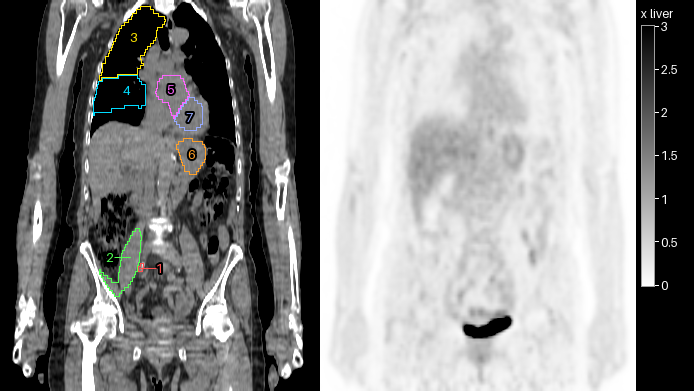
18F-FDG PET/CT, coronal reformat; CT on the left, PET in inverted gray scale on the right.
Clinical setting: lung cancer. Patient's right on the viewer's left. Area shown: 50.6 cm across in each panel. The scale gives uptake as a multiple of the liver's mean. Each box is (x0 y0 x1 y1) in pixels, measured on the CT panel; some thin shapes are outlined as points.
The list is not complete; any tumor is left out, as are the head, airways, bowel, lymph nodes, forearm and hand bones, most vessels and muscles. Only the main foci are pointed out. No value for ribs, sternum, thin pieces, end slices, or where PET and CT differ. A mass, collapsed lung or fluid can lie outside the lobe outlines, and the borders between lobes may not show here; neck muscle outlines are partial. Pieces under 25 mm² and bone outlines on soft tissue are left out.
The plane lies in the middle of the trunk.
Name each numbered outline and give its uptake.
1: right iliac artery
2: right iliopsoas, mean uptake 0.3 times the liver's
3: right upper lobe, mean uptake 0.2 times the liver's
4: right middle lobe, mean uptake 0.3 times the liver's
5: left atrium, mean uptake 0.8 times the liver's
6: stomach, mean uptake 0.9 times the liver's
7: left ventricle, mean uptake 0.7 times the liver's
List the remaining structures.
Urinary bladder: (143 319 186 334); peak over 3 x liver, where the scale ends
Gallbladder: (113 175 130 193); mean uptake 0.3 times the liver's
Liver: (89 122 164 221); here 1.0 times the whole liver's mean
Left lower lobe: (208 128 235 140)
Right lower lobe: (91 106 144 134); mean uptake 0.5 times the liver's
Left upper lobe: (173 3 234 130); mean uptake 0.2 times the liver's
Pancreas: (181 172 194 180)
Myocardium: outline 192,94 198,94 207,103 209,121 206,130 203,130 202,134 196,134 195,137 185,137 184,134 178,134 178,131 174,130 173,119 175,124 179,128 183,128 184,131 196,131 203,124 202,103 198,102
Right atrium: (146 94 167 124); mean uptake 0.8 times the liver's
Aorta: (158 153 175 196) and (172 28 188 40); mean uptake 0.8 times the liver's
Left iliac artery: (171 247 180 259)
Left iliac vein: (161 250 179 268) and (187 278 193 293)
Right common iliac vein: (142 244 150 259)
Right iliac vein: (125 288 130 296)
Inferior vena cava: (143 163 153 218) and (142 113 161 137); mean uptake 0.8 times the liver's
Portal and splenic vein: (132 166 138 168)
Pulmonary artery: (155 53 183 71); mean uptake 0.8 times the liver's
Left gluteus medius: (232 260 248 318); mean uptake 0.2 times the liver's
Right gluteus medius: (67 253 87 321); mean uptake 0.3 times the liver's
Left gluteus minimus: (225 278 239 318)
Right gluteus minimus: outline 89,272 93,275 96,293 88,312 82,315 81,318 78,318 80,310 85,306 89,296
Left iliopsoas: (180 228 225 296) and (221 347 223 352); mean uptake 0.3 times the liver's
Left ilium and acetabulum: outline 232,244 237,244 240,247 242,255 241,259 238,259 235,265 229,269 224,285 223,296 226,303 226,312 223,315 219,315 218,312 209,315 200,325 199,334 195,334 203,300 219,281; mean uptake 0.3 times the liver's
Left inferior pubic (ischiopubic) ramus: (178 347 185 362)
Right ilium and acetabulum: outline 81,244 90,244 98,274 117,300 117,306 123,322 123,331 120,331 118,322 114,321 112,315 108,315 107,312 95,312 93,309 94,300 97,296 97,285 86,256 80,252; mean uptake 0.4 times the liver's
Right inferior pubic (ischiopubic) ramus: (133 347 140 359)
Left femur: (203 313 232 346) and (229 388 232 390); mean uptake 0.2 times the liver's
Right femur: (72 310 115 390); mean uptake 0.3 times the liver's
Left humerus: (247 0 275 102) and (276 160 289 177); mean uptake 0.2 times the liver's
Right humerus: (56 0 87 77); mean uptake 0.2 times the liver's
Left scapula: (230 0 248 18)
Right scapula: (92 0 102 5)
Vertebrae (parts of four levels): (154 0 173 8) and (161 9 168 12) and (155 219 162 221) and (151 225 161 230) and (168 225 171 227); mean uptake 0.6 times the liver's
Right ribs: outline 138,0 145,0 145,2 141,2 140,5 138,5 137,8 134,9 134,12 132,13 130,18 128,18 127,21 124,21 124,16 126,15 126,13 129,12 129,9 133,8 135,3 138,2 and (108 38 112 49) and (98 63 101 74) and (93 81 96 90) and (89 97 92 105) and (89 113 91 124) and (86 131 89 143) and (85 160 88 171) and (84 188 87 196)
Left ribs: (192 3 205 21) and (216 38 219 46) and (225 59 229 68) and (229 78 232 87) and (232 100 235 108) and (235 116 237 124) and (236 135 239 146) and (238 160 240 174) and (237 188 240 199)